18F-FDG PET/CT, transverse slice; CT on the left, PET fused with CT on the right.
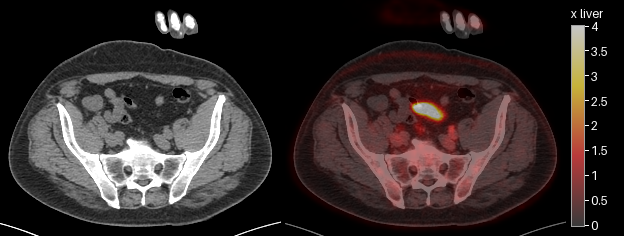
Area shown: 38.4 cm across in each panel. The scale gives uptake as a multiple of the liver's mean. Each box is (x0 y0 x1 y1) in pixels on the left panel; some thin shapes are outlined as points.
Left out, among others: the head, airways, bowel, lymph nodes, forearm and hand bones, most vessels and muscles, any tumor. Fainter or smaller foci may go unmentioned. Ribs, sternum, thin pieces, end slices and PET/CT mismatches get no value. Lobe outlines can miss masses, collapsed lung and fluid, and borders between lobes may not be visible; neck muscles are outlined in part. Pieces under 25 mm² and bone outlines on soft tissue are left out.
Pelvic level.
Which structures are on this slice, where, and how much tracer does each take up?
Outlined structures:
Left iliac artery: (164 129 172 138)
Right iliac artery: (114 131 120 134)
Left iliac vein: (154 134 171 149); mean uptake 0.8 times the liver's
Right iliac vein: (106 134 121 144); mean uptake 0.9 times the liver's
Left deep back muscles: (147 188 166 206); mean uptake 0.3 times the liver's
Right deep back muscles: (120 189 139 206); mean uptake 0.3 times the liver's
Left gluteus maximus: (186 175 240 204); mean uptake 0.2 times the liver's
Right gluteus maximus: outline 53,179 59,179 84,190 98,199 101,207 95,209 79,203 63,193 54,184; mean uptake 0.2 times the liver's
Left gluteus medius: outline 237,111 247,120 245,159 233,169 224,171 205,183 193,185 193,178 201,167 223,148 229,138 233,117; mean uptake 0.3 times the liver's
Right gluteus medius: outline 40,114 46,114 50,138 62,157 82,168 93,179 93,187 86,187 60,173 42,169 32,161 31,125 33,119; mean uptake 0.3 times the liver's
Left gluteus minimus: outline 225,103 233,108 234,113 220,148 211,154 219,138 221,110; mean uptake 0.3 times the liver's
Right gluteus minimus: outline 50,109 54,109 58,116 62,138 75,161 66,157 53,136 48,115; mean uptake 0.2 times the liver's
Left iliopsoas: (173 96 216 150); mean uptake 0.3 times the liver's
Right iliopsoas: (65 103 107 151); mean uptake 0.4 times the liver's
Left ilium: outline 222,95 224,99 220,110 218,138 192,175 185,194 170,203 170,188 183,170 187,160 186,152 198,150 206,141 213,111 219,96; mean uptake 0.6 times the liver's
Right ilium: outline 57,104 63,106 69,115 75,140 87,152 98,155 101,170 116,188 118,207 109,205 101,196 94,178 68,148 63,136; mean uptake 0.6 times the liver's
Sacrum: (100 140 185 199); mean uptake 0.6 times the liver's
There is increased uptake at (127 102 157 120) (peak above 4 times the liver's mean, the top of the scale).